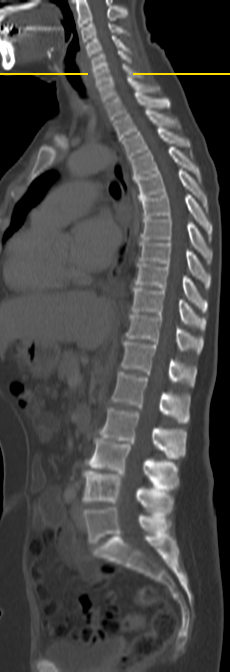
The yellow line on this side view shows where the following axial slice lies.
The line crosses the C6 vertebral body.
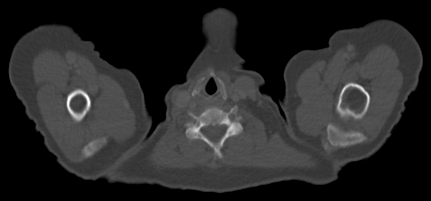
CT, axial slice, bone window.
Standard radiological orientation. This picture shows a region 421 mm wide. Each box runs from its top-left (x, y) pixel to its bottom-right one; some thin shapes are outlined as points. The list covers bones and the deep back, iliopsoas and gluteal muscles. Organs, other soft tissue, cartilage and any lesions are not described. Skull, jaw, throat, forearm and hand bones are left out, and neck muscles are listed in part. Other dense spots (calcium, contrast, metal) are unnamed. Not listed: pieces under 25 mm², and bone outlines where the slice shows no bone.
The C6 vertebra is at outline (234, 105) (235, 114) (231, 112) (227, 118) (238, 122) (230, 126) (241, 127) (241, 132) (224, 139) (219, 147) (221, 157) (217, 157) (214, 148) (202, 138) (187, 137) (188, 122) (195, 124) (197, 121) (190, 113) (199, 116) (208, 108) (227, 113). Part of C7 at (231, 124) to (241, 126). Left humerus at (337, 82) to (369, 119). The right humerus is at (66, 88) to (90, 121). The left scapula is at (328, 124) to (364, 145). The right scapula is at (83, 141) to (100, 155). Left deep back muscles (part): (225, 139) to (249, 161). Right deep back muscles (part): (180, 142) to (206, 161).